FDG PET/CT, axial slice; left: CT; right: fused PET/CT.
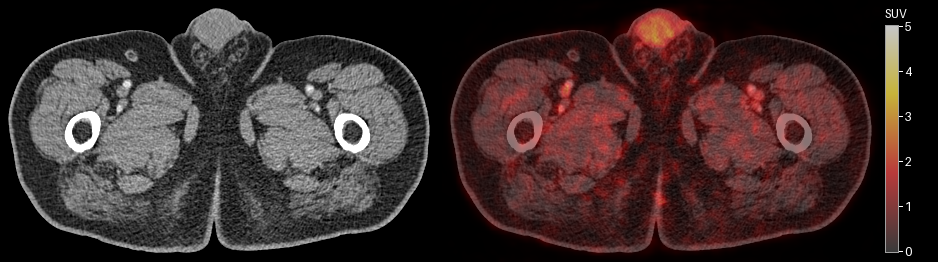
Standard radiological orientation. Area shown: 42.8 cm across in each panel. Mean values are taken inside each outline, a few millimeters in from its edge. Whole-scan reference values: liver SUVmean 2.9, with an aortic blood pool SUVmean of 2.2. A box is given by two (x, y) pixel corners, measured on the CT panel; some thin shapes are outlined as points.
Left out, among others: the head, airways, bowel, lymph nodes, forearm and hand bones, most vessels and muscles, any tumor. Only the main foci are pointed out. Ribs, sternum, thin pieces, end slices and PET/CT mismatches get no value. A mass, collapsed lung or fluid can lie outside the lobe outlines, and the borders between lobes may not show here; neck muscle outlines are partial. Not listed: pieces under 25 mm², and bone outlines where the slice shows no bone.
Upper thighs.
[{"structure": "left gluteus maximus", "location": "(299, 167)-(372, 214)", "uptake": "SUVmean 0.5"}, {"structure": "right gluteus maximus", "location": "(64, 172)-(140, 215)", "uptake": "SUVmean 0.5"}, {"structure": "left femur", "location": "(334, 113)-(369, 152)", "uptake": "SUVmean 0.7"}, {"structure": "right femur", "location": "(65, 111)-(100, 152)", "uptake": "SUVmean 0.8"}]